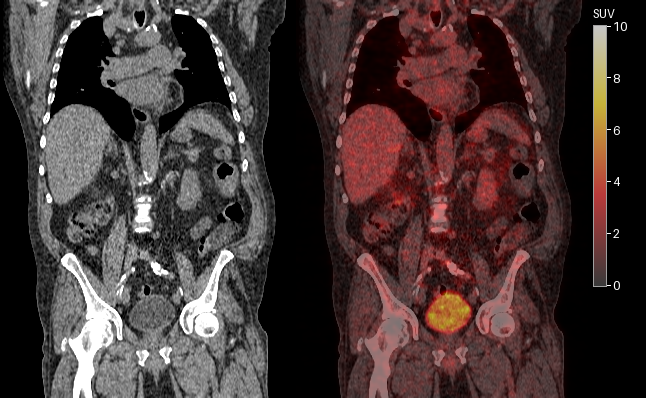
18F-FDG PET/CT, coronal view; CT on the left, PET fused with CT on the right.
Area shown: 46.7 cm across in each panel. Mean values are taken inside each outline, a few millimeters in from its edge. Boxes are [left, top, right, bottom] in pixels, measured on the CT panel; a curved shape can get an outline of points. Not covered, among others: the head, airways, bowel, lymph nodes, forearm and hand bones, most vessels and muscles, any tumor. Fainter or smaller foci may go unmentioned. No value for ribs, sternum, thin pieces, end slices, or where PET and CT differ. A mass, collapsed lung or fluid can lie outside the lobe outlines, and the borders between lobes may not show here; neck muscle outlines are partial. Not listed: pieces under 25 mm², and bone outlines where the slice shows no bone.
The plane lies in the middle of the trunk.
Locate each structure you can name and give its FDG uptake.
[{"structure": "left adrenal gland", "location": "[164, 145, 177, 159]"}, {"structure": "right adrenal gland", "location": "[105, 137, 116, 155]"}, {"structure": "urinary bladder", "location": "[129, 298, 174, 331]", "uptake": "peak SUV 7.5 in this picture"}, {"structure": "left kidney", "location": "[177, 167, 201, 209]", "uptake": "SUVmean 2.3"}, {"structure": "right kidney", "location": "[95, 190, 99, 196]"}, {"structure": "liver", "location": "[45, 105, 109, 204]", "uptake": "SUVmean 2.3"}, {"structure": "left lower lobe", "location": "outline 204,81 222,81 229,101 229,108 222,102 213,102 212,100 198,102 193,106 189,106 174,125 163,132 159,132 159,118 169,115 180,108 184,102 183,94 185,88", "uptake": "SUVmean 0.5"}, {"structure": "right lower lobe", "location": "[51, 75, 133, 138]", "uptake": "SUVmean 0.6"}, {"structure": "right middle lobe", "location": "[70, 71, 100, 85]"}, {"structure": "left upper lobe", "location": "[171, 15, 221, 89]", "uptake": "SUVmean 0.6"}, {"structure": "right upper lobe", "location": "[58, 17, 111, 74]", "uptake": "SUVmean 0.5"}, {"structure": "pancreas", "location": "[185, 146, 200, 160]", "uptake": "SUVmean 1.6"}, {"structure": "spleen", "location": "[175, 109, 233, 144]", "uptake": "SUVmean 1.6"}, {"structure": "stomach", "location": "[170, 130, 191, 142]", "uptake": "SUVmean 2.3"}, {"structure": "right thyroid lobe", "location": "[130, 0, 133, 5]"}, {"structure": "left atrium", "location": "[120, 75, 165, 104]", "uptake": "SUVmean 2.0"}, {"structure": "aorta", "location": "[140, 122, 157, 177] and [136, 30, 158, 46]", "uptake": "SUVmean 1.9"}, {"structure": "left iliac artery", "location": "[151, 261, 174, 277] and [177, 285, 181, 294]"}, {"structure": "right iliac artery", "location": "[117, 274, 127, 299]"}, {"structure": "left common iliac vein", "location": "[139, 250, 152, 262]"}, {"structure": "left external iliac vein", "location": "[172, 293, 179, 303]"}, {"structure": "right common iliac vein", "location": "[124, 248, 135, 271]", "uptake": "SUVmean 2.0"}, {"structure": "right iliac vein", "location": "[121, 287, 129, 303]"}, {"structure": "pulmonary artery", "location": "[107, 45, 169, 78]", "uptake": "SUVmean 1.8"}, {"structure": "left gluteus medius", "location": "[227, 265, 240, 288]", "uptake": "SUVmean 0.6"}, {"structure": "right gluteus medius", "location": "[53, 274, 71, 337]", "uptake": "SUVmean 0.9"}, {"structure": "left gluteus minimus", "location": "[218, 270, 231, 316]", "uptake": "SUVmean 1.0"}, {"structure": "right gluteus minimus", "location": "[68, 272, 83, 328]", "uptake": "SUVmean 0.8"}, {"structure": "left iliopsoas", "location": "[176, 253, 217, 299] and [211, 325, 226, 358]", "uptake": "SUVmean 1.0"}, {"structure": "right iliopsoas", "location": "[81, 216, 125, 303]", "uptake": "SUVmean 1.1"}, {"structure": "left ilium and acetabulum", "location": "outline 222,250 228,250 232,253 232,256 224,263 218,274 212,309 202,311 196,318 192,318 191,331 185,333 180,328 180,314 185,304 198,298 205,290", "uptake": "SUVmean 1.6"}, {"structure": "left pubic bone", "location": "[159, 345, 171, 363]", "uptake": "SUVmean 1.3"}, {"structure": "right ilium and acetabulum", "location": "outline 68,252 73,253 81,271 85,274 87,281 97,296 118,314 122,329 121,339 117,337 117,330 113,326 109,326 105,322 88,322 86,318 86,298 84,297 81,283 73,272 62,264 61,259", "uptake": "SUVmean 1.7"}, {"structure": "right pubic bone", "location": "[136, 349, 147, 365]"}, {"structure": "left femur", "location": "[194, 314, 218, 337]", "uptake": "SUVmean 1.0"}, {"structure": "right femur", "location": "[61, 319, 112, 397]", "uptake": "SUVmean 1.1"}, {"structure": "right humerus", "location": "[34, 0, 44, 1]"}, {"structure": "right scapula", "location": "[39, 0, 47, 5] and [27, 73, 28, 85]"}, {"structure": "vertebrae (parts of two levels)", "location": "[136, 205, 149, 221] and [136, 227, 148, 232]"}, {"structure": "right ribs", "location": "[87, 9, 101, 16] and [70, 21, 79, 27] and [60, 36, 67, 42] and [56, 49, 62, 55] and [53, 64, 58, 72] and [49, 79, 55, 87] and [48, 94, 53, 102] and [43, 113, 48, 123] and [40, 135, 44, 145] and [39, 165, 43, 174] and [46, 193, 50, 202]"}, {"structure": "left ribs", "location": "[176, 9, 187, 14] and [197, 19, 205, 27] and [211, 34, 217, 42] and [215, 47, 221, 55] and [218, 62, 223, 70] and [225, 77, 229, 85] and [229, 92, 235, 102] and [233, 111, 238, 121] and [239, 133, 243, 142] and [243, 160, 246, 170]"}]
There is also increased uptake at [100, 201, 103, 202] (peak SUV 4.4 in this picture).